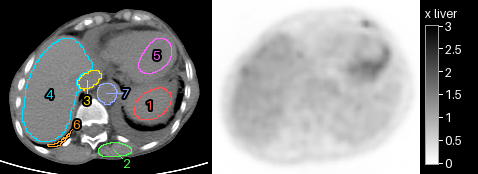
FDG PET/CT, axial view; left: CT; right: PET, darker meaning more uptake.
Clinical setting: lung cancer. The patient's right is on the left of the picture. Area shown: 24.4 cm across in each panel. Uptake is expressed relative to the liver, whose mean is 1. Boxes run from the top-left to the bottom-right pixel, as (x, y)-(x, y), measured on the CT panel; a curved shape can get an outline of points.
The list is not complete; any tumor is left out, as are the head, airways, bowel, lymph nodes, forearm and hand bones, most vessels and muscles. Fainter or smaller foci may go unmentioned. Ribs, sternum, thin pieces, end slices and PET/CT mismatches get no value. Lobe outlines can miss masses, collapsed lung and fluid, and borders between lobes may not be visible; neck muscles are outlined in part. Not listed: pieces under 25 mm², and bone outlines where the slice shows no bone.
Lower chest and upper abdomen.
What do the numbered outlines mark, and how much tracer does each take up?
1: spleen
2: left deep back muscles, mean uptake 0.3 times the liver's
3: inferior vena cava, mean uptake 0.8 times the liver's
4: liver, here 1.0 times the whole liver's mean
5: left ventricle, mean uptake 0.9 times the liver's
6: right lower lobe
7: aorta, mean uptake 0.8 times the liver's
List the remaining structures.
Left lower lobe: (125, 118)-(165, 130) and (174, 93)-(181, 112)
Myocardium: outline (157, 32) (167, 34) (173, 39) (176, 48) (174, 63) (168, 73) (154, 83) (134, 82) (124, 74) (121, 65) (141, 42)
Right ventricle: (99, 30)-(154, 63); mean uptake 0.7 times the liver's
Right deep back muscles: (56, 145)-(89, 160); mean uptake 0.3 times the liver's
Vertebrae (parts of two levels): (78, 100)-(106, 116) and (76, 118)-(100, 125) and (82, 135)-(106, 148)
Right ribs: (25, 59)-(32, 72) and (19, 79)-(23, 89) and (16, 98)-(19, 106) and (16, 121)-(21, 135) and (63, 138)-(71, 145) and (35, 146)-(48, 153)
Left ribs: (185, 59)-(191, 78) and (185, 85)-(190, 97) and (181, 100)-(185, 110) and (172, 117)-(180, 131) and (118, 137)-(129, 142) and (142, 140)-(158, 148)